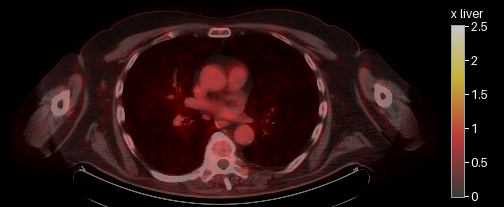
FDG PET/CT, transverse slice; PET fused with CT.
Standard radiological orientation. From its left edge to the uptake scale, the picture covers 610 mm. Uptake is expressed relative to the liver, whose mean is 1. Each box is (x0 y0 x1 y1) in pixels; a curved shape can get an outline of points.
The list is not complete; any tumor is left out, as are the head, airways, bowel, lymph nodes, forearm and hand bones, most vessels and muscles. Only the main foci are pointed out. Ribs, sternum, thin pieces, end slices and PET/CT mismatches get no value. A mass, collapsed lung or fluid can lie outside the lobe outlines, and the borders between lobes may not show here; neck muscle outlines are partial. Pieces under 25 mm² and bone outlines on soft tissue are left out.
Chest.
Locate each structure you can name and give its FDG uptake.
The left lower lobe is at (243 95 317 165), mean uptake 0.2 times the liver's. The right lower lobe is at (127 111 215 173), mean uptake 0.2 times the liver's. The right middle lobe is at (124 55 192 119), mean uptake 0.3 times the liver's. Left upper lobe (221 33 317 113): mean uptake 0.2 times the liver's. Right upper lobe (142 35 220 75): mean uptake 0.2 times the liver's. Left atrium at (217 105 232 114). Aorta (200 65 226 89) and (234 124 254 144): mean uptake 0.8 times the liver's. Pulmonary artery (227 67 245 89): mean uptake 0.7 times the liver's. The left deep back muscles are at (230 176 260 186). Right deep back muscles, (194 177 222 189), mean uptake 0.3 times the liver's. Left humerus, (374 83 391 106), mean uptake 0.3 times the liver's. Right humerus, (52 90 69 115), mean uptake 0.2 times the liver's. Sternum: (209 28 230 37). Vertebrae (parts of two levels) (201 136 247 181) and (224 178 230 189): mean uptake 0.6 times the liver's. The right ribs are at (153 33 172 43) and (126 55 137 69) and (116 83 122 97) and (117 107 124 123) and (124 135 135 155) and outline 207,153 211,164 195,178 167,181 152,174 155,172 172,177 188,175 204,164. Left ribs at (275 35 290 44) and (305 55 315 69) and (317 79 323 92) and (319 102 326 117) and (312 125 321 143) and (279 154 305 173) and (232 155 243 164).